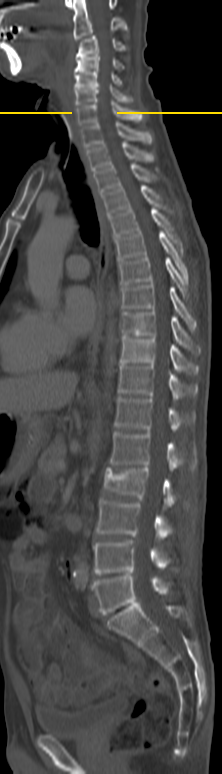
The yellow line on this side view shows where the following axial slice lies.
The line crosses the C7 vertebral body.
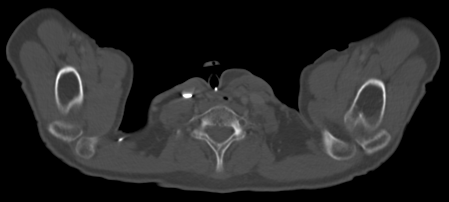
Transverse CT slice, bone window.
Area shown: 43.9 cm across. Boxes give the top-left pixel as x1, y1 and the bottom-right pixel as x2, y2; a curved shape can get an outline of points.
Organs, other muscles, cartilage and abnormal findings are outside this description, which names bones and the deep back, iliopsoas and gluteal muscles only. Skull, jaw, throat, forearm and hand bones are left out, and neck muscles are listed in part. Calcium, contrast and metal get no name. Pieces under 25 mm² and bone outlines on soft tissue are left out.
[{"structure": "C7", "location": "outline 216,105 224,105 256,125 246,127 242,138 230,142 222,153 219,169 213,148 191,133 202,131 219,144 234,132 234,128 206,124 202,129 199,118 188,123 194,116"}, {"structure": "left clavicle", "location": "x1=321 y1=130 x2=354 y2=159"}, {"structure": "right clavicle", "location": "x1=76 y1=138 x2=98 y2=156"}, {"structure": "left humerus", "location": "x1=344 y1=77 x2=385 y2=133"}, {"structure": "right humerus", "location": "x1=54 y1=65 x2=83 y2=118"}, {"structure": "left scapula", "location": "x1=355 y1=128 x2=389 y2=153"}, {"structure": "right scapula", "location": "x1=48 y1=119 x2=81 y2=141"}, {"structure": "left paraspinal muscles (part)", "location": "x1=228 y1=147 x2=253 y2=170"}, {"structure": "right paraspinal muscles (part)", "location": "x1=179 y1=142 x2=209 y2=167"}]